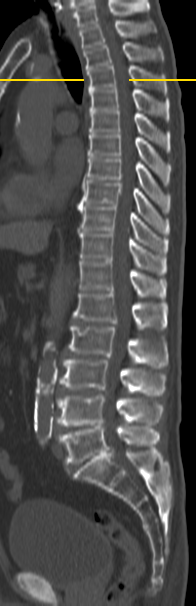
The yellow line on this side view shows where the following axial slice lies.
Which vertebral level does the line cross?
The line runs through the body of T4.
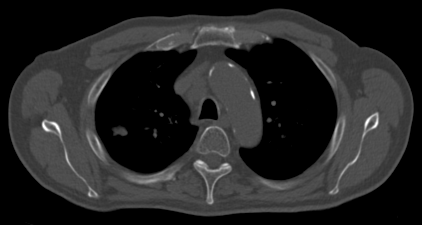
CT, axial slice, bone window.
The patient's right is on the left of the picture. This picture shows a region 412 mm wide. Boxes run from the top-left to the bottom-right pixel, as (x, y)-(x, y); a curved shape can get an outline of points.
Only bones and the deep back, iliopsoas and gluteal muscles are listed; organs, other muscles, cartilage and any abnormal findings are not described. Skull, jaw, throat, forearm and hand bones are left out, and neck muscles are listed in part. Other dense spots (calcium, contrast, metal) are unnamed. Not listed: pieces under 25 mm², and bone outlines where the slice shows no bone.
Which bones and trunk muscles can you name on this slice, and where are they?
T4 vertebra at (197, 126)-(230, 156) and outline (194, 162) (211, 170) (230, 165) (230, 172) (214, 182) (211, 190) (213, 202) (210, 204) (206, 201) (208, 188) (205, 179) (195, 169). The part of T5 is at (195, 160)-(205, 164). Left 3rd rib at (311, 54)-(336, 87). Left 4th rib: outline (343, 116) (344, 129) (342, 130) (338, 147) (325, 162) (331, 150) (332, 136) (337, 122). The left 5th rib is at (259, 180)-(290, 189). Right 2nd rib: (146, 39)-(165, 49). Right 3rd rib: (88, 71)-(110, 104). Right 4th rib: (86, 131)-(105, 162). Right 5th rib: outline (177, 165) (180, 166) (171, 179) (145, 183) (132, 181) (128, 178) (128, 174) (140, 177) (152, 176). The sternum is at (191, 25)-(239, 47). Left scapula: outline (376, 112) (379, 116) (377, 126) (366, 133) (357, 159) (342, 174) (338, 182) (338, 190) (330, 193) (341, 171) (357, 154) (365, 120). Right scapula: outline (43, 120) (58, 124) (71, 165) (90, 184) (97, 196) (88, 195) (88, 189) (83, 186) (84, 182) (67, 163) (60, 139) (42, 128). Left deep back muscles: (217, 176)-(250, 198). Right deep back muscles at (171, 174)-(204, 198).